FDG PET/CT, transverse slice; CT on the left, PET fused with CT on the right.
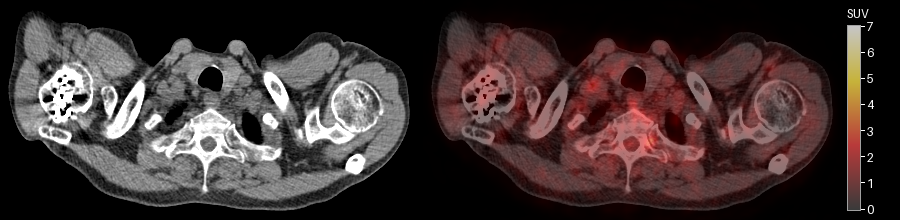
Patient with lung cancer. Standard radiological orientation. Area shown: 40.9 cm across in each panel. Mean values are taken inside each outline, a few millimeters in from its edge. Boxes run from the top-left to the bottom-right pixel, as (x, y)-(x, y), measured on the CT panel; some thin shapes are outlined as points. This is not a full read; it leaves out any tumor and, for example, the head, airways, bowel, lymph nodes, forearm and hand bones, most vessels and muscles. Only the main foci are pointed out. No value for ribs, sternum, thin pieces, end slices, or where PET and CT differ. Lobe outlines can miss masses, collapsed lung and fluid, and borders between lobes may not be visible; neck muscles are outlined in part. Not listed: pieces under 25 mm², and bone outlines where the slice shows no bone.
Level of the thoracic inlet.
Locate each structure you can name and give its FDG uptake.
Upper lobe of the left lung: (243, 117)-(258, 138). The upper lobe of the right lung is at (168, 112)-(173, 121). Left lobe of the thyroid, (222, 66)-(240, 92), mean SUV 1.0. Right lobe of the thyroid: (188, 60)-(212, 83). The left paraspinal muscles are at (211, 159)-(241, 184), mean SUV 0.9. Right paraspinal muscles, (168, 155)-(199, 181), mean SUV 1.2. The left clavicle is at (263, 71)-(287, 110), mean SUV 0.6. The right clavicle is at outline (140, 79) (145, 87) (134, 120) (119, 136) (108, 137) (104, 132) (106, 127) (114, 122), mean SUV 0.8. The left humerus is at (331, 80)-(382, 133), mean SUV 0.5. Right humerus (39, 64)-(93, 122): mean SUV 0.9. The left scapula is at (304, 110)-(356, 143) and (346, 154)-(364, 174), mean SUV 0.7. Right scapula (39, 127)-(70, 144) and (104, 89)-(116, 127) and (57, 110)-(85, 123): mean SUV 0.5. Vertebrae (parts of two levels), (191, 109)-(228, 131) and outline (196, 132) (222, 134) (225, 144) (231, 149) (239, 149) (244, 161) (219, 154) (208, 163) (205, 176) (202, 160) (195, 153) (182, 151) (169, 158) (166, 154) (169, 146) (188, 142), mean SUV 1.7. The right ribs are at (145, 115)-(161, 128) and (152, 125)-(188, 151). The left ribs are at (263, 114)-(276, 128) and (227, 125)-(246, 143) and (248, 142)-(279, 159).